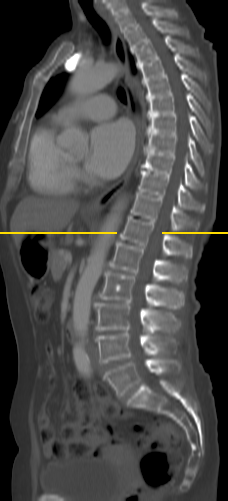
Sagittal CT along the spine; the yellow line, broken over the vertebra, marks the level of the next picture.
The line crosses the T12 vertebral body.
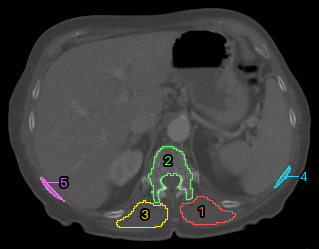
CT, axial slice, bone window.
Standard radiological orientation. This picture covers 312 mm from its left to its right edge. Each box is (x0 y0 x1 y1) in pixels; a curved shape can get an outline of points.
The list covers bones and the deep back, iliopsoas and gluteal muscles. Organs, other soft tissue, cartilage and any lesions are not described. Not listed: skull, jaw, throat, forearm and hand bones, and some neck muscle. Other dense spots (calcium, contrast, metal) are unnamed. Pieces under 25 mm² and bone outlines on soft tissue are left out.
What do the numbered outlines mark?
1: left deep back muscles
2: T12 vertebra
3: right deep back muscles
4: left 10th rib
5: right 10th rib
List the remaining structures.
Part of T11: (176 190 185 198) and (159 191 165 198)
Left 7th rib: (258 43 269 58)
Left 8th rib: (277 77 286 92)
Left 9th rib: (290 110 295 127)
Left 11th rib: (220 200 238 207)
Left 12th rib: (194 172 198 182)
Right 8th rib: (33 82 39 98)
Right 9th rib: (29 113 33 132)
Right 11th rib: (105 210 124 216)